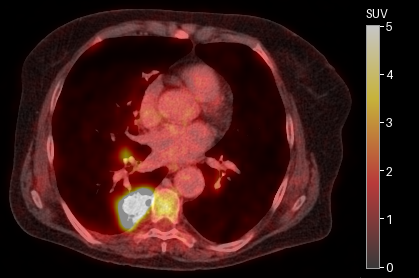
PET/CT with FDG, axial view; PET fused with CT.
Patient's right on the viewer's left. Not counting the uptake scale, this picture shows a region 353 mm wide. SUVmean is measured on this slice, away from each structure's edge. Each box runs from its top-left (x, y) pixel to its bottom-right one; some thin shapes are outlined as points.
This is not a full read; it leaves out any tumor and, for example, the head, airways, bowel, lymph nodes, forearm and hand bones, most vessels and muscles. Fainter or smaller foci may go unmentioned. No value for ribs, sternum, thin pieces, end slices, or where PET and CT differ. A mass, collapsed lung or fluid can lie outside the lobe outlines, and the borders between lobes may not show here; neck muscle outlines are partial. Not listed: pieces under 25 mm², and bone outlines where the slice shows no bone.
Thoracic level.
[{"structure": "left lower lobe", "location": "(184, 150) to (286, 242)", "uptake": "SUVmean about 0.5"}, {"structure": "right lower lobe", "location": "(55, 147) to (166, 234) and (129, 144) to (149, 160)", "uptake": "SUVmean about 0.7"}, {"structure": "right middle lobe", "location": "(53, 60) to (152, 153)", "uptake": "SUVmean about 0.6"}, {"structure": "left upper lobe", "location": "(196, 43) to (288, 163)", "uptake": "SUVmean about 0.4"}, {"structure": "myocardium", "location": "(201, 92) to (232, 125)"}, {"structure": "left atrium", "location": "(152, 123) to (211, 160)", "uptake": "SUVmean about 1.7"}, {"structure": "right atrium", "location": "(138, 80) to (160, 125)", "uptake": "SUVmean about 1.8"}, {"structure": "right ventricle", "location": "(178, 63) to (221, 100)", "uptake": "SUVmean about 1.4"}, {"structure": "aorta", "location": "(158, 90) to (195, 122) and (175, 167) to (204, 197)", "uptake": "SUVmean about 1.8"}, {"structure": "left deep back muscles", "location": "(168, 241) to (204, 257)", "uptake": "SUVmean about 1.1"}, {"structure": "right deep back muscles", "location": "(122, 238) to (158, 254)", "uptake": "SUVmean about 1.2"}, {"structure": "left scapula", "location": "(293, 196) to (304, 210)"}, {"structure": "right scapula", "location": "(32, 191) to (41, 207)"}, {"structure": "sternum", "location": "(174, 30) to (187, 38)"}, {"structure": "vertebrae (parts of two levels)", "location": "(152, 189) to (180, 223) and (135, 227) to (194, 246) and (161, 241) to (166, 250)", "uptake": "SUVmean about 3.3"}, {"structure": "right ribs", "location": "(50, 84) to (61, 111) and (47, 137) to (54, 163) and (62, 203) to (101, 243)"}, {"structure": "left ribs", "location": "(253, 44) to (272, 69) and (285, 118) to (292, 148) and (272, 178) to (286, 211) and (207, 238) to (249, 251)"}]
A focus of increased uptake lies in the chest, right of the midline, next to the right lower lobe and the spine, at (117, 187) to (154, 229); peak over SUV 5, where the scale ends.